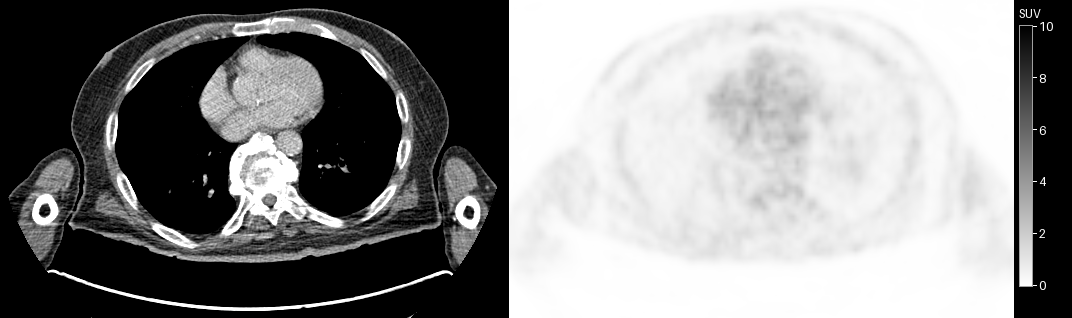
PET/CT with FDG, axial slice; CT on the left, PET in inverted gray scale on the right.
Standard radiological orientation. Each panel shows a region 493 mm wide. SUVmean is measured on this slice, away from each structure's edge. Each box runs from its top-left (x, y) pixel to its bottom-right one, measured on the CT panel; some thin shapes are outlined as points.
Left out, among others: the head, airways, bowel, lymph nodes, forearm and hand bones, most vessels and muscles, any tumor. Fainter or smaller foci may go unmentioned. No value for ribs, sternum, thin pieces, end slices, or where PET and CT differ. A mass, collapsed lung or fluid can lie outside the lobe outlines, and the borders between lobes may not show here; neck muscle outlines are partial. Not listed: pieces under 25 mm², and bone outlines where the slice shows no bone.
The slice passes through the chest.
[{"structure": "left lower lobe", "location": "(299, 105) to (400, 215)", "uptake": "SUVmean about 0.7"}, {"structure": "right lower lobe", "location": "(116, 125) to (235, 233)", "uptake": "SUVmean about 0.6"}, {"structure": "right middle lobe", "location": "(118, 37) to (246, 130)", "uptake": "SUVmean about 0.5"}, {"structure": "left upper lobe", "location": "(259, 33) to (394, 127)", "uptake": "SUVmean about 0.5"}, {"structure": "right upper lobe", "location": "(186, 39) to (231, 49)"}, {"structure": "myocardium", "location": "outline (290, 54) (303, 54) (314, 60) (325, 85) (322, 104) (305, 118) (296, 115) (313, 92) (312, 77) (305, 65) (289, 62) (272, 81) (261, 76) (279, 57)", "uptake": "SUVmean about 1.1"}, {"structure": "left atrium", "location": "(224, 99) to (294, 138)", "uptake": "SUVmean about 2.3"}, {"structure": "right atrium", "location": "(199, 70) to (234, 122)", "uptake": "SUVmean about 2.3"}, {"structure": "left ventricle", "location": "(259, 63) to (312, 113)", "uptake": "SUVmean about 1.8"}, {"structure": "right ventricle", "location": "(236, 46) to (280, 73)", "uptake": "SUVmean about 1.9"}, {"structure": "aorta", "location": "(276, 130) to (302, 155) and (232, 77) to (255, 104)", "uptake": "SUVmean about 2.3"}, {"structure": "left deep back muscles", "location": "(279, 214) to (314, 233)", "uptake": "SUVmean about 0.8"}, {"structure": "right deep back muscles", "location": "(236, 217) to (268, 238)", "uptake": "SUVmean about 1.0"}, {"structure": "left humerus", "location": "(456, 196) to (479, 228)", "uptake": "SUVmean about 0.7"}, {"structure": "right humerus", "location": "(32, 194) to (57, 224)", "uptake": "SUVmean about 0.5"}, {"structure": "sternum", "location": "(233, 19) to (270, 35)"}, {"structure": "vertebrae (parts of two levels)", "location": "(235, 143) to (265, 153) and outline (274, 162) (293, 177) (285, 180) (283, 198) (302, 213) (300, 218) (282, 206) (275, 207) (278, 197) (271, 192) (260, 197) (266, 209) (252, 212) (255, 204) (253, 188) (265, 188) (279, 173) (270, 164) and (237, 179) to (242, 185) and (259, 208) to (282, 222)"}, {"structure": "right ribs", "location": "(126, 62) to (151, 92) and (107, 116) to (117, 149) and (118, 174) to (137, 209) and outline (245, 193) (252, 198) (251, 205) (244, 214) (241, 224) (235, 230) (224, 233) (225, 226) (240, 206) (240, 196) and outline (155, 225) (175, 231) (197, 246) (183, 246) (172, 241) (156, 232)"}, {"structure": "left ribs", "location": "(323, 28) to (334, 38) and (363, 51) to (385, 78) and (396, 94) to (408, 121) and (396, 140) to (409, 169) and outline (390, 186) (394, 186) (394, 189) (385, 204) (369, 218) (361, 219) (367, 215) (372, 203) and outline (290, 186) (308, 207) (339, 220) (339, 224) (337, 226) (327, 224) (305, 214) (289, 198) (287, 191)"}]